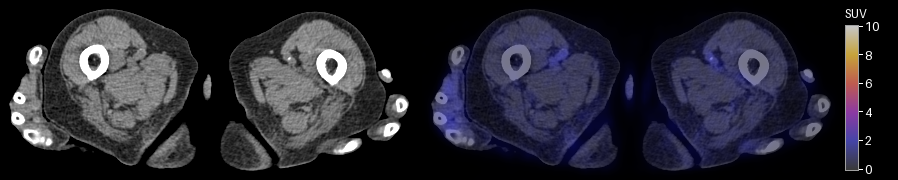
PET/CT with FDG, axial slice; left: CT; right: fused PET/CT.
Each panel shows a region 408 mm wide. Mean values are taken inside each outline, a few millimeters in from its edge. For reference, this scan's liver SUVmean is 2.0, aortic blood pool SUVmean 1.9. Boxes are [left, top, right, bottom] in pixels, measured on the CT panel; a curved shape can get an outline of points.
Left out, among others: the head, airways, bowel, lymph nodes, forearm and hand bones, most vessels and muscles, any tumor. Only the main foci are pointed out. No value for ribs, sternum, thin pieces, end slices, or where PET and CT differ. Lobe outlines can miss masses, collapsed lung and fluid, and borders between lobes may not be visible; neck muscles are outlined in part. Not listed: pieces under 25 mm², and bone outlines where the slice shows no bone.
Upper thighs.
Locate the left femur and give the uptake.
At [316, 49, 346, 84]; SUVmean about 0.5.
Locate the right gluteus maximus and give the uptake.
At [84, 97, 101, 124]; SUVmean about 0.6.
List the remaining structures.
Left gluteus maximus: [309, 99, 342, 133]; SUVmean about 0.7
Right femur: [79, 44, 108, 79]; SUVmean about 0.6